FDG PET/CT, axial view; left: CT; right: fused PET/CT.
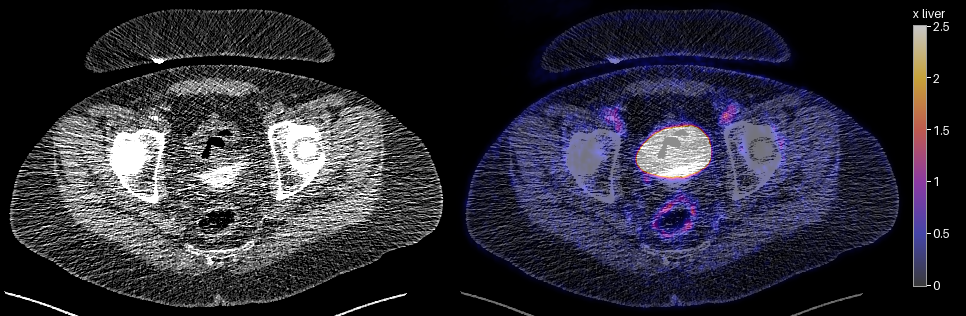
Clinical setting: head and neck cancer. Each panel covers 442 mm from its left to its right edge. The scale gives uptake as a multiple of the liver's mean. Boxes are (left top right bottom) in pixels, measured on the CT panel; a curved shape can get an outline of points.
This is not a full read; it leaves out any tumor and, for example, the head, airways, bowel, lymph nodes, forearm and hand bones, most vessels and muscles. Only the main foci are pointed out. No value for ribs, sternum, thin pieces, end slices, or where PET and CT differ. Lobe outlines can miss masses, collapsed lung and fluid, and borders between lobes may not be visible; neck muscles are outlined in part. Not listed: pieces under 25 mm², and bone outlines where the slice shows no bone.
The slice passes through the pelvis.
Outlined structures:
- Left external iliac or femoral artery: (275 102 285 113)
- Right external iliac or femoral artery: (147 109 158 121)
- Left external iliac or femoral vein: (264 109 277 124)
- Right external iliac or femoral vein: (158 117 169 133)
- Left gluteus maximus: outline 370,185 377,189 377,196 374,207 365,218 309,242 280,261 252,267 244,264 247,254 279,226 310,209 345,199; mean uptake 0.2 times the liver's
- Right gluteus maximus: outline 68,194 88,205 146,226 188,254 192,259 191,269 186,272 164,269 87,229 71,216; mean uptake 0.2 times the liver's
- Left gluteus medius: (332 123 377 196); mean uptake 0.2 times the liver's
- Right gluteus medius: (56 129 98 201); mean uptake 0.2 times the liver's
- Left gluteus minimus: outline 343,120 351,126 345,158 334,178 328,184 316,187 332,156 338,125; mean uptake 0.3 times the liver's
- Right gluteus minimus: outline 90,136 97,139 107,165 123,188 121,192 108,187 91,168 85,153; mean uptake 0.2 times the liver's
- Left iliopsoas: (286 99 335 121); mean uptake 0.2 times the liver's
- Right iliopsoas: (105 106 149 130); mean uptake 0.2 times the liver's
- Left ilium and acetabulum: (269 120 325 199); mean uptake 0.2 times the liver's
- Right ilium and acetabulum: (110 129 163 202); mean uptake 0.2 times the liver's
- Sacrum: outline 249,242 252,242 252,245 246,250 240,250 234,258 218,255 211,259 211,263 203,255 189,251 190,246 201,252 237,250
- Left femur: (300 143 314 156)
There is increased uptake at (181 126 254 176) (peak above 2.5 times the liver's mean, the top of the scale).